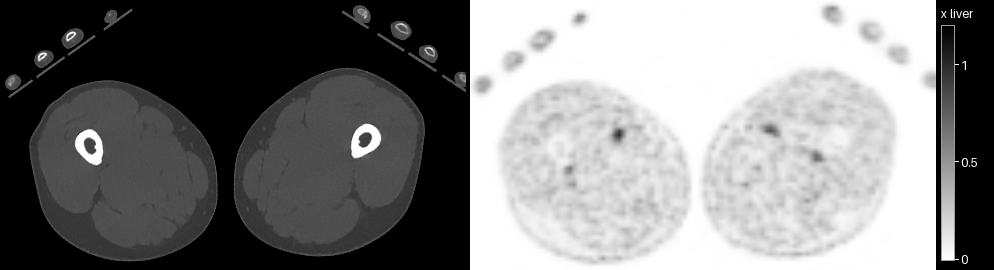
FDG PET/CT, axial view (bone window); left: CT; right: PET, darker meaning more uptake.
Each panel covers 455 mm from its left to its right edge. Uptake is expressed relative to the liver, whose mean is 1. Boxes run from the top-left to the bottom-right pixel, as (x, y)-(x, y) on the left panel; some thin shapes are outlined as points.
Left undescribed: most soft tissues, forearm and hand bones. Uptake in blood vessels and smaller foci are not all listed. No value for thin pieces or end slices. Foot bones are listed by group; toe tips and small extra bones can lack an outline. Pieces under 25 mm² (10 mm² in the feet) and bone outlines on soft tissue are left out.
Thigh level.
Anatomy and uptake:
- Left femur: (351, 121)-(382, 157); mean uptake 0.1 times the liver's
- Right femur: (74, 127)-(103, 165); mean uptake 0.1 times the liver's